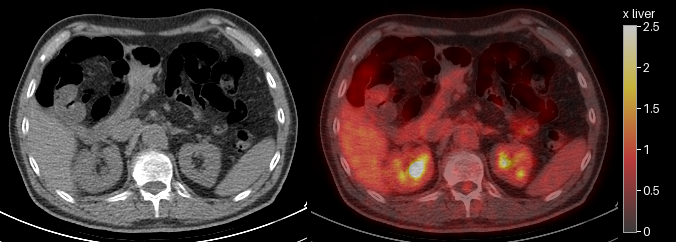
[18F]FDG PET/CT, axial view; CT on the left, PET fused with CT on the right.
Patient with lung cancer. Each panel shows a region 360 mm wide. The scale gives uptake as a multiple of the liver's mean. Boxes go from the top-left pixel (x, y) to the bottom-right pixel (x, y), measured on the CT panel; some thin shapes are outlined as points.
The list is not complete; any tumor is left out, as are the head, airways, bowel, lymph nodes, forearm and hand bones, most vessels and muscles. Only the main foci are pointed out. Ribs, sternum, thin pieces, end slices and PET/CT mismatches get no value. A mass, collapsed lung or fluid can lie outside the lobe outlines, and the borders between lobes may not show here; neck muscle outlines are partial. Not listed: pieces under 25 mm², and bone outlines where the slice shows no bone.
Abdominal level.
Outlined structures:
- Left adrenal gland: (171, 127) to (185, 134)
- Gallbladder: (59, 103) to (84, 123); mean uptake 0.5 times the liver's
- Left kidney: (178, 142) to (220, 186); mean uptake 1.0 times the liver's
- Right kidney: (72, 146) to (122, 192); mean uptake 1.4 times the liver's
- Liver: (28, 103) to (76, 190); mean uptake on this slice 1.0 times the whole liver's mean
- Pancreas: (117, 92) to (138, 117)
- Spleen: (215, 138) to (273, 195); mean uptake 0.6 times the liver's
- Aorta: (142, 123) to (166, 146); mean uptake 0.7 times the liver's
- Inferior vena cava: (113, 119) to (136, 140); mean uptake 0.6 times the liver's
- Left deep back muscles: (161, 200) to (221, 219); mean uptake 0.3 times the liver's
- Right deep back muscles: (90, 201) to (152, 219); mean uptake 0.4 times the liver's
- Vertebra: (133, 153) to (173, 215); mean uptake 0.6 times the liver's
- Right ribs: (27, 81) to (34, 97) and (22, 119) to (27, 132) and (30, 157) to (38, 174) and (57, 191) to (73, 202) and (109, 192) to (130, 200)
- Left ribs: (267, 73) to (275, 87) and (278, 109) to (283, 122) and (270, 153) to (279, 169) and (176, 183) to (189, 196) and (234, 191) to (249, 200)
Increased uptake in or close to the left kidney lies at (190, 158) to (196, 165); peak uptake 2.4 times the liver's mean. On PET there is increased uptake at (98, 159) to (112, 177), in or next to the right kidney (peak over 2.5 x liver, where the scale ends).